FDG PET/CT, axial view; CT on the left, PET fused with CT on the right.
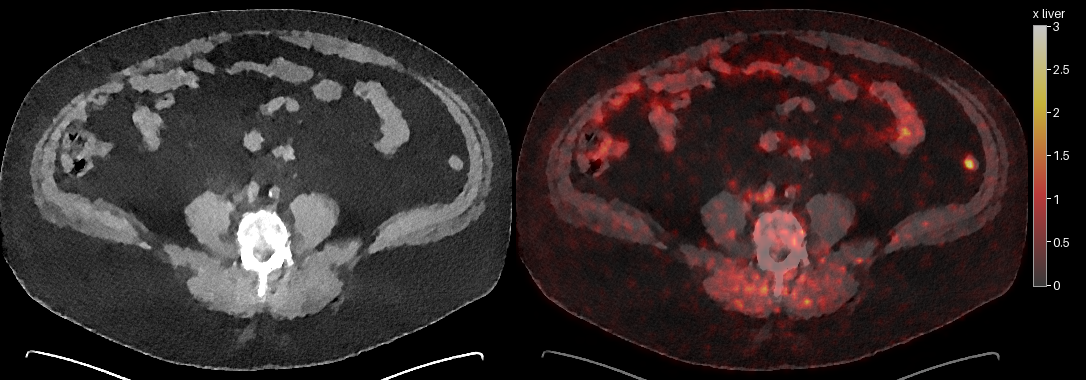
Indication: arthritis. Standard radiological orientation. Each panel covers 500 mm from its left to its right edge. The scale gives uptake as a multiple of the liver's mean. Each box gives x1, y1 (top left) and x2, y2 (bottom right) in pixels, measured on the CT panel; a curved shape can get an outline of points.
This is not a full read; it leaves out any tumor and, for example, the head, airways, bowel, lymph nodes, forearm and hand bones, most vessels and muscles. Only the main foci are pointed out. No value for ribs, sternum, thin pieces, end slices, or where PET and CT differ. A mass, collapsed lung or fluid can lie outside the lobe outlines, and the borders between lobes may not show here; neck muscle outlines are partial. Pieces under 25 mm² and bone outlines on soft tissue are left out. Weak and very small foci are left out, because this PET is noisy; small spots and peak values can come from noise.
Abdominal level.
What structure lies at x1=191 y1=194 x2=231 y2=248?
Right psoas, mean uptake 0.2 times the liver's.
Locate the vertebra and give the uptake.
At x1=236 y1=211 x2=286 y2=249 and outline 279,253 283,254 283,261 278,267 269,270 263,295 259,296 259,273 254,267 244,267 242,256 246,254 259,263 266,263; mean uptake 0.6 times the liver's.
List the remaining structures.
Left common iliac artery: x1=269 y1=186 x2=280 y2=197
Right common iliac artery: x1=248 y1=183 x2=259 y2=194
Right deep back muscles: x1=192 y1=265 x2=257 y2=313; mean uptake 0.8 times the liver's
Left psoas: x1=291 y1=195 x2=334 y2=247; mean uptake 0.2 times the liver's
Left deep back muscles: x1=269 y1=261 x2=336 y2=316; mean uptake 0.6 times the liver's
There is also increased uptake at x1=450 y1=161 x2=455 y2=167 (peak uptake 2.7 times the liver's mean), outside the named organs.